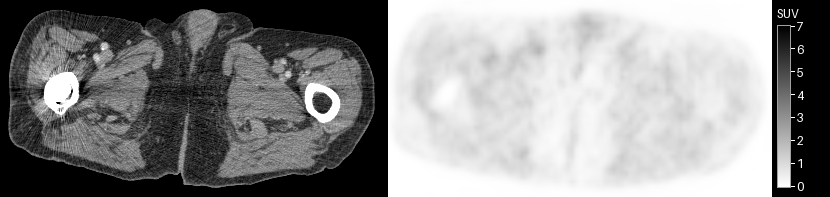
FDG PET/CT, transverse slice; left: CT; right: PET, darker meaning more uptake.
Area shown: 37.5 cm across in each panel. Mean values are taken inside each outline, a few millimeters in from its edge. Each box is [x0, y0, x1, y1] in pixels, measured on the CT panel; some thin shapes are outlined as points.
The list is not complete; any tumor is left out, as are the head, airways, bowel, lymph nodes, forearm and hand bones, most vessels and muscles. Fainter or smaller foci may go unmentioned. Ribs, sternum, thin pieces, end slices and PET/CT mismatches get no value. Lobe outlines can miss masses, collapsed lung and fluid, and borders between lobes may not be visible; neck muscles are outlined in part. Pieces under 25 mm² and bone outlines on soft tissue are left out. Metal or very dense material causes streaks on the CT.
Upper thighs.
Outlined structures:
Left gluteus maximus: [224, 128, 322, 174]; mean SUV 1.0
Right gluteus maximus: [50, 124, 139, 167]; mean SUV 0.9
Left femur: [305, 82, 339, 123]; mean SUV 0.5
Right femur: [44, 72, 78, 114]; mean SUV 0.3